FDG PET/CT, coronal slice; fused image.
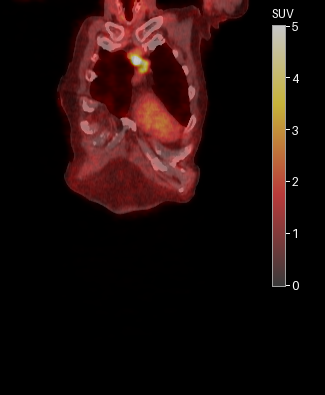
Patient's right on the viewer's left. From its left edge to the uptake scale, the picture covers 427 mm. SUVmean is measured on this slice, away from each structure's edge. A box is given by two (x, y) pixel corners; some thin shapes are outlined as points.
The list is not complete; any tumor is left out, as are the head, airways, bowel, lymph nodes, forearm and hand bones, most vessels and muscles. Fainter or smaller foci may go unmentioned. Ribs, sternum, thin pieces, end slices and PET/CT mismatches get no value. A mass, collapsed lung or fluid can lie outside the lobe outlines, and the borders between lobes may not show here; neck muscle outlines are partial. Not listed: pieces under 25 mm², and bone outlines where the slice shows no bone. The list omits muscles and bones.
The plane lies in the front part of the trunk.
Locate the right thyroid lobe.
At (124, 21)-(128, 24).
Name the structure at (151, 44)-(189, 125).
Left upper lobe, SUVmean about 0.5.
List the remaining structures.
Right middle lobe: (108, 104)-(125, 117)
Left thyroid lobe: (129, 18)-(135, 24)
Aorta: (133, 74)-(138, 82)
Right upper lobe: (90, 51)-(132, 110); SUVmean about 0.6
A focus of increased uptake lies in the chest, near the midline, next to the right upper lobe, at (132, 56)-(141, 64); peak over SUV 5, where the scale ends.